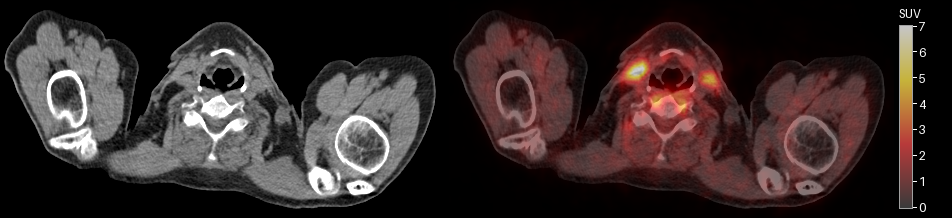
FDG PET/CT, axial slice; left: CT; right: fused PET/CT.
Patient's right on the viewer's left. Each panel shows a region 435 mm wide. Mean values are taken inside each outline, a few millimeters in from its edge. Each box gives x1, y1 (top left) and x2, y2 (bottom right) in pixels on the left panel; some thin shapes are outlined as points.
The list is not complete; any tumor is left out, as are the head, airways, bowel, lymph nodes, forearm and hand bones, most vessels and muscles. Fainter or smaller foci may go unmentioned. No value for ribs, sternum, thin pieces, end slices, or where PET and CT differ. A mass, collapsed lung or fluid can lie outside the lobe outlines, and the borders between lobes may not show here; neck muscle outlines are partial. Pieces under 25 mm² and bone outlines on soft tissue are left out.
Level of the lower cervical spine.
Left deep back muscles (part), x1=220 y1=141 x2=245 y2=166, SUVmean 1.0. Right deep back muscles (part), x1=175 y1=133 x2=203 y2=160, SUVmean 1.1. The left clavicle is at x1=308 y1=166 x2=339 y2=193, SUVmean 0.7. Right clavicle: x1=81 y1=132 x2=96 y2=156. Left humerus x1=335 y1=115 x2=388 y2=174: SUVmean 0.4. Right humerus, x1=47 y1=70 x2=86 y2=128, SUVmean 0.6. Left scapula, x1=347 y1=180 x2=373 y2=194, SUVmean 0.4. Right scapula x1=51 y1=127 x2=89 y2=148: SUVmean 0.8. The cervical vertebrae (parts of two levels) are at x1=183 y1=95 x2=243 y2=117 and x1=184 y1=110 x2=207 y2=131 and x1=209 y1=118 x2=247 y2=137, SUVmean 1.4.
Focal uptake in the lower neck, right of the midline, in front of the spine, at x1=173 y1=59 x2=200 y2=81: peak above SUV 7, the top of the scale. There is a focus of increased uptake in the lower neck, far left of the midline (peak SUV 4.6 in this picture), at x1=251 y1=71 x2=269 y2=87. A focus of increased uptake lies in the lower neck, near the midline, next to the spine, at x1=201 y1=89 x2=240 y2=114; peak SUV 4.3 in this picture. At the edge of a vertebra, degenerative change or muscle can take up FDG; infection, inflammation or a tumor can look the same.